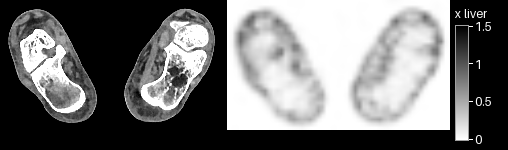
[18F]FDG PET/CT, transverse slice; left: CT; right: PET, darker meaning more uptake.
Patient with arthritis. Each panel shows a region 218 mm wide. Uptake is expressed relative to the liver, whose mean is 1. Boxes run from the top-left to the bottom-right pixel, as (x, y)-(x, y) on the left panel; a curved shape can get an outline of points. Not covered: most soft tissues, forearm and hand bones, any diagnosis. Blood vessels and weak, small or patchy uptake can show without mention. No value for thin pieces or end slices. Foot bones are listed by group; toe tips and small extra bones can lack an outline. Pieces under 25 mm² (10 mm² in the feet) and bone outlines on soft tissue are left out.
The slice passes through the ankles or feet.
The left tarsal bones are at (140, 21)-(207, 109), mean uptake 0.1 times the liver's. Right tarsal bones (21, 29)-(84, 113): mean uptake 0.2 times the liver's.